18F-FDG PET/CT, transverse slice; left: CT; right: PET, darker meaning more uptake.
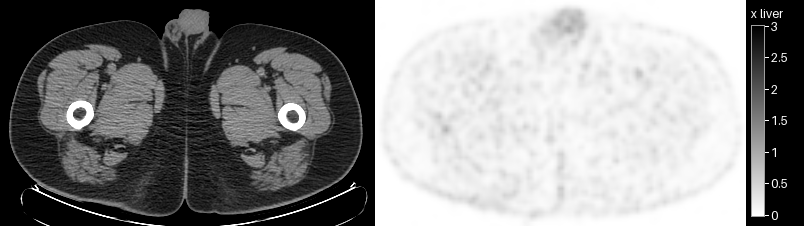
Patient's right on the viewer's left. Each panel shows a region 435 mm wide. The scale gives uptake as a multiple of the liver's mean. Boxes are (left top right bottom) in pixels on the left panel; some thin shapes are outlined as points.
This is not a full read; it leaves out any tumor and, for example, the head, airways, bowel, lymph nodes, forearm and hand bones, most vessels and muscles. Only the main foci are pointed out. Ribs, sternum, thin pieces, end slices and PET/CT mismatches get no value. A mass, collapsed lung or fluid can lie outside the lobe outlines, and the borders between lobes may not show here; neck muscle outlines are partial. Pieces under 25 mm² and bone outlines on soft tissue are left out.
Upper thighs.
Structures:
Left gluteus maximus: (256 144 307 188); mean uptake 0.2 times the liver's
Right gluteus maximus: (63 144 112 181); mean uptake 0.2 times the liver's
Left femur: (278 103 305 130); mean uptake 0.3 times the liver's
Right femur: (66 100 93 129); mean uptake 0.3 times the liver's